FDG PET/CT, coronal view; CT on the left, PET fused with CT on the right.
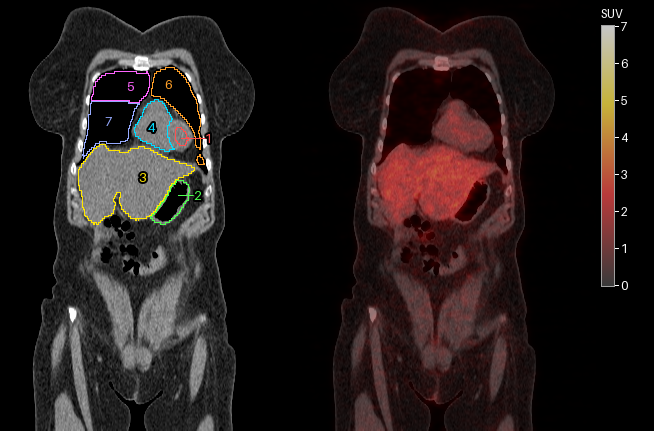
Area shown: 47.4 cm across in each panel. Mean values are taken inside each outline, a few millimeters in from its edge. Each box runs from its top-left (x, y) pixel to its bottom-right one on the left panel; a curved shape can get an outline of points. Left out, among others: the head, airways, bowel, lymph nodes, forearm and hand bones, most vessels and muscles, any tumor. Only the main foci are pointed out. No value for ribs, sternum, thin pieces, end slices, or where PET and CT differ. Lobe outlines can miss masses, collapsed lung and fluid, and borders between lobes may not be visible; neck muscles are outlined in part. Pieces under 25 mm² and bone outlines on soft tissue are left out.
The plane lies in the front part of the trunk.
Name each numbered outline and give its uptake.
1: left ventricle, SUVmean about 1.3
2: stomach, SUVmean about 0.7
3: liver, SUVmean about 2.2
4: right ventricle, SUVmean about 1.3
5: right upper lobe, SUVmean about 0.3
6: left upper lobe, SUVmean about 0.3
7: right middle lobe, SUVmean about 0.3
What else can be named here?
Left lower lobe: (200, 165) to (205, 170)
Myocardium: (168, 120) to (192, 151)
Right ilium: (69, 307) to (75, 321)
Sternum: (133, 56) to (149, 70)
Right ribs: (93, 73) to (99, 81) and (86, 96) to (89, 104) and (82, 120) to (86, 128) and (79, 142) to (82, 151) and (71, 165) to (75, 173)
Left ribs: (184, 73) to (190, 81) and (197, 96) to (200, 104) and (201, 114) to (203, 125) and (203, 137) to (205, 147) and (205, 159) to (209, 170) and (206, 186) to (210, 192)